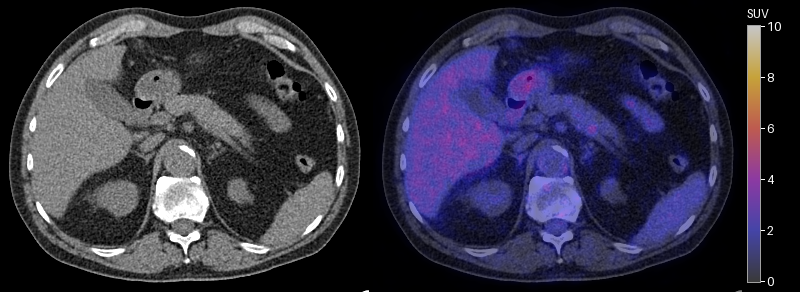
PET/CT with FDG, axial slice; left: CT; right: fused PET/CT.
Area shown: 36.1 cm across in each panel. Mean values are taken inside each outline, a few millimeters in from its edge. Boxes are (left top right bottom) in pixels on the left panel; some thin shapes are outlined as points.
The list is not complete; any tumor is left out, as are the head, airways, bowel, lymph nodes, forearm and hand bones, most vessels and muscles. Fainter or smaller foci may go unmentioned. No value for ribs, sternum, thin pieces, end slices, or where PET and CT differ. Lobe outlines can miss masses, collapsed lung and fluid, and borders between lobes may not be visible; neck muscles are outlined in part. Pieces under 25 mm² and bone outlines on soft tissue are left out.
Abdomen.
| Structure | Location | Uptake |
|---|---|---|
| left adrenal gland | (208 145 223 159) | - |
| right adrenal gland | (135 151 153 162) | - |
| gallbladder | (84 80 133 120) | SUVmean 1.6 |
| left kidney | (228 178 253 204) | - |
| right kidney | (89 180 137 216) | - |
| liver | (32 44 142 216) | SUVmean 2.7 |
| pancreas | (164 94 248 145) | SUVmean 1.8 |
| spleen | (261 172 331 244) | SUVmean 1.9 |
| stomach | (135 69 180 100) and (188 54 203 64) | SUVmean 2.9; in or next to it: peak SUV 4.4 in this picture |
| aorta | (164 145 194 176) | SUVmean 1.8 |
| inferior vena cava | (140 132 163 150) | - |
| portal and splenic vein | (152 112 170 124) and (218 135 231 142) | - |
| left deep back muscles | (191 237 248 267) | SUVmean 0.8 |
| right deep back muscles | (120 240 179 268) | SUVmean 0.7 |
| vertebrae (parts of two levels) | (157 177 182 193) and (191 177 199 182) and (158 192 208 221) and (171 232 199 253) | - |
| right ribs | (46 65 63 87) and (31 117 36 130) and (27 154 31 168) and (37 201 48 221) and (91 248 123 256) | - |
| left ribs | (325 83 336 99) and (337 125 342 139) and (337 166 342 185) and (305 215 320 233) and (241 243 268 253) | - |